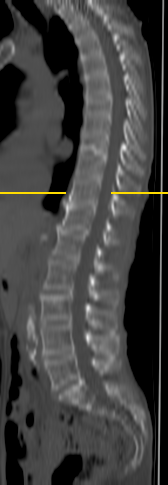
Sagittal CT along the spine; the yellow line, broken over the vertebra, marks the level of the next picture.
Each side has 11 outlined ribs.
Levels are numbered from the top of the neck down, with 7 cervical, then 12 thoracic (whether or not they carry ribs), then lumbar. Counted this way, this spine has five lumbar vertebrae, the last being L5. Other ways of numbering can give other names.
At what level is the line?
The line crosses the T11 vertebral body.
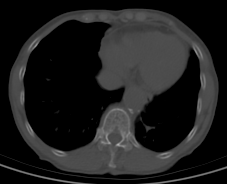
Transverse CT slice, bone window.
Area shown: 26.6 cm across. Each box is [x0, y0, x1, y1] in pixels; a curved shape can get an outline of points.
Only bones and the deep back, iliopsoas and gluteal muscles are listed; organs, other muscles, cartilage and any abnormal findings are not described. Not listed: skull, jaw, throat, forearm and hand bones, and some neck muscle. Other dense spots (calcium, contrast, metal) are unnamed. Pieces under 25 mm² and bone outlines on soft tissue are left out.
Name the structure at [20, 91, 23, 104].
Right 8th rib.
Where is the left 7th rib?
At [200, 74, 205, 89].
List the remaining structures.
Right 9th rib: [25, 122, 33, 135]
Right deep back muscles: [71, 148, 108, 166]
Left 9th rib: [187, 126, 196, 141]
T11 vertebra: [98, 108, 131, 150]
Left 11th rib: [129, 134, 139, 146]
Left 8th rib: [197, 99, 200, 113]
Right 6th rib: [28, 39, 39, 52]
Left 10th rib: [157, 152, 172, 158]
Right 11th rib: [95, 130, 101, 140]
Right 10th rib: [51, 149, 66, 156]
Left deep back muscles: [117, 150, 155, 169]
Right 7th rib: [20, 67, 24, 79]
Left 6th rib: [193, 45, 203, 59]
Part of T10: [109, 151, 114, 167]